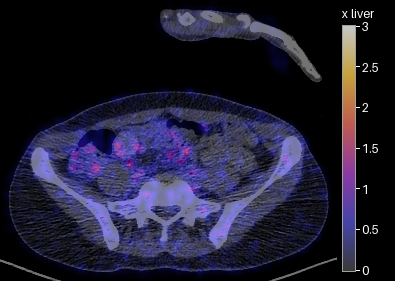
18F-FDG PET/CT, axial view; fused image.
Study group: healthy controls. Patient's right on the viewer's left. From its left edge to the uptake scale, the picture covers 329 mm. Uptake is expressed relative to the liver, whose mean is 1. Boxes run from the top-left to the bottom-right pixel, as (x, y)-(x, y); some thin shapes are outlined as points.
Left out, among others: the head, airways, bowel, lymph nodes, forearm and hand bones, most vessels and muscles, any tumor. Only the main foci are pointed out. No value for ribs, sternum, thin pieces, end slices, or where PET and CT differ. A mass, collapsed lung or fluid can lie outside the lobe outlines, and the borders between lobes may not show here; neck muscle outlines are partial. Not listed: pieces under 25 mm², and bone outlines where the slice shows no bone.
Pelvic level.
| Structure | Location | Uptake |
|---|---|---|
| right iliac artery | (132, 168)-(143, 174) | - |
| left iliac vein | (180, 171)-(200, 187) | - |
| right iliac vein | (132, 175)-(142, 185) | - |
| left deep back muscles | (170, 229)-(209, 256) | mean uptake 0.2 times the liver's |
| right deep back muscles | (123, 226)-(160, 254) | mean uptake 0.3 times the liver's |
| right gluteus maximus | (86, 232)-(97, 241) | - |
| left gluteus medius | outline (292, 168) (299, 169) (293, 191) (246, 233) (232, 236) (230, 229) (238, 215) | mean uptake 0.2 times the liver's |
| right gluteus medius | outline (43, 183) (55, 186) (83, 206) (96, 219) (99, 233) (90, 233) (76, 222) (46, 193) | mean uptake 0.2 times the liver's |
| left iliopsoas | outline (277, 154) (276, 167) (265, 181) (236, 199) (229, 199) (228, 191) (215, 190) (201, 181) (204, 169) (225, 165) (237, 175) (236, 182) (229, 189) (236, 191) (265, 171) | mean uptake 0.3 times the liver's |
| right psoas | (98, 160)-(131, 194) | mean uptake 0.2 times the liver's |
| right iliacus | outline (61, 175) (71, 178) (73, 182) (86, 188) (100, 192) (103, 195) (103, 201) (97, 201) (73, 190) (61, 179) | - |
| left ilium | outline (287, 135) (294, 135) (299, 140) (299, 161) (234, 217) (225, 241) (217, 247) (210, 241) (209, 234) (220, 219) (224, 206) (254, 194) (269, 179) (280, 161) | mean uptake 0.6 times the liver's |
| right ilium | outline (38, 146) (45, 149) (52, 171) (69, 188) (105, 206) (119, 235) (116, 247) (107, 247) (100, 222) (85, 205) (33, 171) (32, 154) | mean uptake 0.5 times the liver's |
| sacrum | (107, 180)-(220, 238) | mean uptake 0.5 times the liver's |